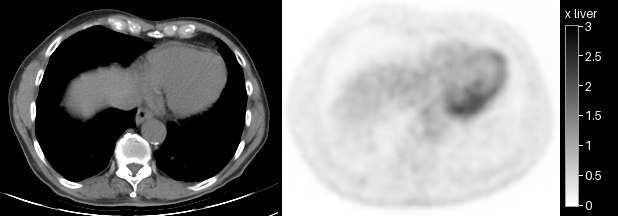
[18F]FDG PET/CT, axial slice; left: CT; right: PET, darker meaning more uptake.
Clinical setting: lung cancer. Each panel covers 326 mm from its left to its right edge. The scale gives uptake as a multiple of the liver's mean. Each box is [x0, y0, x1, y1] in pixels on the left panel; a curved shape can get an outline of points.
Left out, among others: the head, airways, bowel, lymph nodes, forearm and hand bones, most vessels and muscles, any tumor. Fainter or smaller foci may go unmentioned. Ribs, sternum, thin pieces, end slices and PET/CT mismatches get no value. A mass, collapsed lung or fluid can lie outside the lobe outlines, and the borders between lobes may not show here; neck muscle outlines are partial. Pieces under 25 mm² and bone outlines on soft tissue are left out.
Lower chest and upper abdomen.
| Structure | Location | Uptake |
|---|---|---|
| liver | [67, 71, 133, 114] | - |
| lower lobe of the left lung | [154, 113, 244, 182] | about 0.3 x liver |
| lower lobe of the right lung | [35, 78, 135, 180] | about 0.3 x liver |
| middle lobe of the right lung | [44, 26, 149, 78] | about 0.1 x liver |
| upper lobe of the left lung | [207, 40, 245, 113] | about 0.2 x liver |
| heart muscle | outline 205,52 216,54 224,61 227,69 225,86 218,98 203,111 187,117 177,117 164,102 165,89 191,60 | up to 2.1 x liver |
| right atrium | [138, 78, 149, 93] | - |
| left ventricle | [175, 58, 221, 106] | about 1.1 x liver |
| right ventricle | [143, 45, 204, 88] | about 0.8 x liver |
| aorta | [141, 119, 166, 143] | about 0.8 x liver |
| IVC | [109, 90, 140, 110] | about 0.7 x liver |
| left paraspinal muscles | [138, 180, 181, 197] | about 0.3 x liver |
| right paraspinal muscles | [87, 180, 129, 196] | about 0.4 x liver |
| vertebrae (parts of two levels) | outline 126,134 137,135 144,140 148,151 140,142 134,140 126,142 122,146 122,153 126,158 132,159 125,164 130,173 117,173 119,168 119,160 116,156 117,146 and [128, 157, 148, 162] and [138, 164, 149, 173] and [118, 171, 149, 189] | - |
| right ribs | [46, 39, 58, 56] and [35, 70, 43, 85] and [31, 103, 34, 120] and [34, 141, 44, 161] and [59, 179, 81, 188] | - |
| left ribs | [236, 52, 245, 66] and [246, 82, 251, 95] and [245, 111, 250, 125] and [235, 141, 244, 158] and [189, 177, 216, 190] | - |